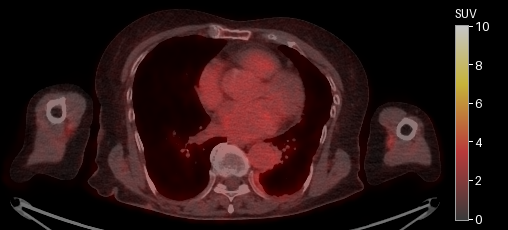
FDG PET/CT, transverse slice; fused image.
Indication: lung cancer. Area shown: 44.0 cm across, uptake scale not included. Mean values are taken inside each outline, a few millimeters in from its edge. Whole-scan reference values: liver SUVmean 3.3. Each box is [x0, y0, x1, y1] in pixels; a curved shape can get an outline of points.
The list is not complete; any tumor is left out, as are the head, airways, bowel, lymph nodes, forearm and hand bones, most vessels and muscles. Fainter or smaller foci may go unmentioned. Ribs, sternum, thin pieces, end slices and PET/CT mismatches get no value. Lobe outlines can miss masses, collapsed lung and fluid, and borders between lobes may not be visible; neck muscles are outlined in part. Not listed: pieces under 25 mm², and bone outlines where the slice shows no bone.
Thoracic level.
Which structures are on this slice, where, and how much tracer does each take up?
| Structure | Location | Uptake |
|---|---|---|
| left lower lobe | [260, 123, 323, 196] | SUVmean about 1.0, well below the liver |
| right lower lobe | [135, 107, 223, 199] | SUVmean about 0.9, well below the liver |
| right middle lobe | [133, 35, 225, 116] | SUVmean about 0.5, well below the liver |
| left upper lobe | outline 281,46 294,49 328,81 333,99 325,122 300,123 309,92 300,67 281,50 | SUVmean about 0.7, well below the liver |
| myocardium | [263, 71, 305, 118] | - |
| left atrium | [217, 98, 278, 137] | SUVmean about 2.8, below the liver |
| right atrium | [196, 60, 222, 108] | SUVmean about 2.6, below the liver |
| left ventricle | [261, 85, 293, 110] | - |
| right ventricle | [236, 48, 280, 78] | SUVmean about 2.4, below the liver |
| aorta | [223, 69, 254, 99] and [249, 143, 279, 170] | SUVmean about 2.8, below the liver |
| left deep back muscles | [236, 196, 269, 211] | SUVmean about 1.1 |
| right deep back muscles | [198, 195, 227, 210] | SUVmean about 1.2 |
| left humerus | [396, 118, 416, 140] | SUVmean about 0.5 |
| right humerus | [46, 97, 66, 123] | SUVmean about 0.6 |
| sternum | [215, 27, 251, 39] | - |
| vertebrae (parts of three levels) | [218, 145, 241, 155] and [213, 162, 244, 177] and [214, 188, 249, 199] and [228, 205, 233, 212] | - |
| right ribs | [130, 56, 143, 76] and [127, 90, 131, 102] and [129, 111, 134, 122] and [135, 134, 143, 152] and [145, 169, 155, 194] and [201, 171, 215, 197] | - |
| left ribs | [292, 43, 304, 55] and [328, 77, 335, 90] and [334, 96, 339, 106] and [330, 108, 335, 117] and [320, 127, 326, 143] and [303, 167, 312, 191] and [249, 176, 261, 195] | - |